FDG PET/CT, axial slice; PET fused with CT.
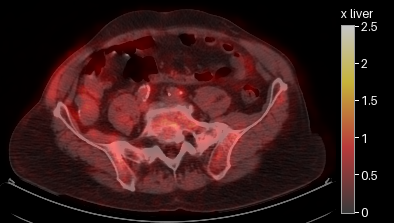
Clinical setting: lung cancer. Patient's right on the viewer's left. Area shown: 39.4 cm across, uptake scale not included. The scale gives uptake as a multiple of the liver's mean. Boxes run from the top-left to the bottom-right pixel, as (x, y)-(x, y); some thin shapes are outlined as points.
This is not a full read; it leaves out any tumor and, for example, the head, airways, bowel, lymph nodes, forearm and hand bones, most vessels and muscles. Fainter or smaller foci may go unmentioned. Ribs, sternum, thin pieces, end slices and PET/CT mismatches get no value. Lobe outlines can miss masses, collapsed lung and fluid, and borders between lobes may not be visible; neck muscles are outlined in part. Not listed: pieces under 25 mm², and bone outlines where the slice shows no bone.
Pelvic level.
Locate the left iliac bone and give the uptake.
Outline (278, 78) (285, 84) (285, 90) (277, 96) (267, 113) (237, 139) (229, 155) (228, 169) (222, 177) (214, 178) (208, 171) (208, 163) (224, 125) (239, 130) (255, 122) (266, 110) (273, 82); about 0.7 x liver.
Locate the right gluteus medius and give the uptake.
Outline (53, 120) (62, 124) (78, 141) (103, 154) (113, 171) (107, 173) (61, 148) (51, 125); about 0.4 x liver.
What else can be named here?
Right iliac bone: outline (58, 103) (65, 106) (72, 123) (82, 135) (97, 143) (116, 142) (123, 162) (135, 177) (133, 190) (123, 187) (119, 182) (114, 166) (103, 150) (78, 137) (54, 114); about 0.7 x liver
Left iliacus muscle: (224, 104)-(265, 125); about 0.4 x liver
Left paraspinal muscles: (179, 164)-(205, 188); about 0.4 x liver
Right iliacus muscle: (86, 131)-(113, 141)
Left iliac vein: (161, 95)-(181, 100)
Right paraspinal muscles: (138, 166)-(171, 192); about 0.4 x liver
Right iliac vein: (140, 101)-(146, 110)
Right psoas muscle: (109, 96)-(137, 130); about 0.6 x liver
Left gluteus maximus: (230, 158)-(258, 178); about 0.3 x liver
Vertebra: (140, 106)-(200, 141); about 0.9 x liver
Left psoas muscle: (194, 87)-(228, 115); about 0.5 x liver
Left iliac artery: (167, 86)-(182, 96)
Right gluteus maximus: (91, 174)-(115, 188)
Left gluteus medius: outline (281, 95) (286, 98) (286, 114) (275, 135) (250, 157) (235, 159) (234, 151) (239, 142) (268, 116); about 0.4 x liver
Right iliac artery: (137, 84)-(149, 101)
Sacrum: outline (201, 123) (220, 123) (223, 127) (219, 138) (201, 154) (185, 151) (174, 172) (157, 156) (150, 162) (145, 159) (137, 162) (124, 157) (117, 146) (122, 141) (138, 149) (156, 148) (165, 157) (174, 159) (183, 142) (169, 141) (173, 136) (181, 135) (185, 142) (195, 148) (197, 144) (193, 134); about 0.6 x liver